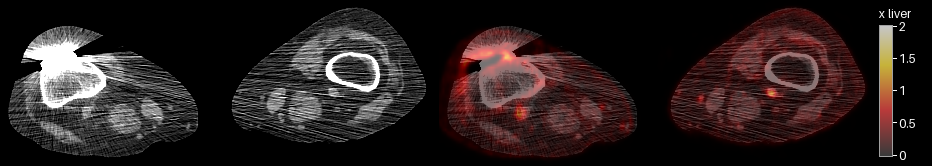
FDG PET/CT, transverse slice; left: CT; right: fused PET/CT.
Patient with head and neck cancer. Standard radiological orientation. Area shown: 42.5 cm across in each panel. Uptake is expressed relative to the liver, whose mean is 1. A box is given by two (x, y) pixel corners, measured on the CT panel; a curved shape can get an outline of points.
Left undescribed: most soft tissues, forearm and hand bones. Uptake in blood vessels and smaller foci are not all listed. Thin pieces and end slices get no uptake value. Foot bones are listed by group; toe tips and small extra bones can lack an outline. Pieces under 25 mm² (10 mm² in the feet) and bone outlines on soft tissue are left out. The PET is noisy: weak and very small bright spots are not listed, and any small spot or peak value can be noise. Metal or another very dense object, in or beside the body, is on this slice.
Thighs.
On this slice:
Left femur: (325, 52)-(379, 91); about 0.1 x liver
Right femur: (37, 45)-(105, 107); about 0.2 x liver